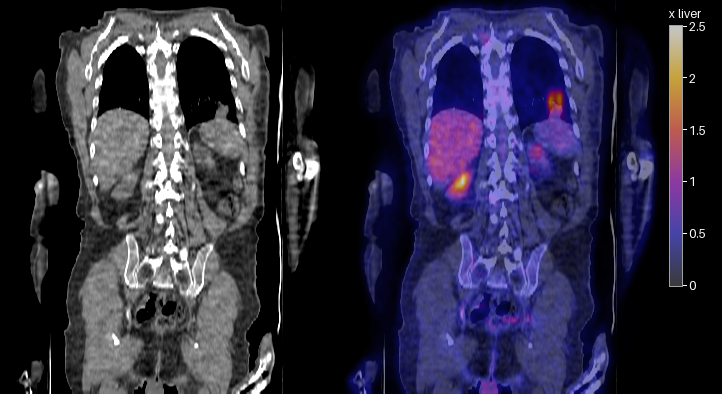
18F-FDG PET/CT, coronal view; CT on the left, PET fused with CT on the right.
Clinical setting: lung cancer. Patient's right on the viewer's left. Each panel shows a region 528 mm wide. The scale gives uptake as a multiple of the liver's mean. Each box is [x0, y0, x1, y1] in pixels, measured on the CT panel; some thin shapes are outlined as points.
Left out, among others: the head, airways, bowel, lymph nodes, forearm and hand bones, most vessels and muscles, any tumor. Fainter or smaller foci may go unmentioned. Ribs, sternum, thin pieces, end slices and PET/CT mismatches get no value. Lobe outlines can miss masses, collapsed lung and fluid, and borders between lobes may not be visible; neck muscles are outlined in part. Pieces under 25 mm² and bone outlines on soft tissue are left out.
The plane lies in the back part of the trunk.
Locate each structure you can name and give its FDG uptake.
| Structure | Location | Uptake |
|---|---|---|
| left kidney | [195, 147, 213, 165] | mean uptake 1.1 times the liver's |
| right kidney | [111, 172, 137, 199] | mean uptake 1.8 times the liver's |
| liver | [95, 109, 148, 190] | here 1.0 times the whole liver's mean |
| left lower lobe | [177, 38, 231, 127] and [225, 97, 237, 121] | mean uptake 0.4 times the liver's |
| right lower lobe | [98, 47, 148, 118] | mean uptake 0.4 times the liver's |
| spleen | [199, 122, 241, 155] | mean uptake 0.7 times the liver's |
| left deep back muscles | [175, 188, 203, 246] and [161, 25, 177, 43] | mean uptake 0.3 times the liver's |
| right deep back muscles | [136, 203, 163, 246] and [139, 25, 154, 43] | mean uptake 0.4 times the liver's |
| left gluteus maximus | [185, 275, 240, 390] | mean uptake 0.3 times the liver's |
| right gluteus maximus | [81, 263, 137, 380] | mean uptake 0.3 times the liver's |
| left gluteus medius | [207, 253, 222, 277] | mean uptake 0.2 times the liver's |
| right gluteus medius | [109, 241, 126, 268] | - |
| left ilium | [190, 244, 212, 293] | mean uptake 0.5 times the liver's |
| left ischium | [195, 344, 198, 349] | - |
| right ilium | [124, 235, 138, 287] | mean uptake 0.6 times the liver's |
| right ischium | [112, 335, 119, 346] | - |
| sacrum | [136, 256, 192, 293] | mean uptake 0.5 times the liver's |
| left humerus | [293, 153, 300, 174] | - |
| left scapula | outline 214,16 218,16 219,22 223,22 222,27 225,31 229,31 237,44 237,49 247,63 248,77 243,77 242,59 238,58 235,47 230,40 227,40 | - |
| right scapula | outline 111,19 113,19 113,21 108,33 105,34 103,40 99,41 95,52 92,53 91,77 88,80 85,69 89,65 92,50 100,34 108,27 | - |
| vertebrae (parts of 13 levels) | [158, 28, 159, 37] and [173, 31, 177, 37] and [139, 34, 142, 40] and [152, 38, 169, 46] and [147, 47, 157, 58] and [162, 47, 170, 55] and [152, 66, 160, 80] and [162, 66, 171, 80] and [153, 81, 173, 99] and [153, 97, 174, 115] and [153, 116, 161, 130] and [170, 116, 177, 127] and [175, 131, 182, 146] and [155, 134, 160, 146] and [153, 153, 165, 180] and [171, 153, 185, 180] and outline 157,172 160,172 161,187 164,188 166,181 170,181 171,190 177,194 177,199 174,196 164,196 163,199 159,199 158,194 161,190 159,183 153,183 152,187 145,187 147,181 155,180 and [178, 172, 181, 180] and [192, 184, 193, 190] and [155, 191, 158, 202] and [179, 194, 183, 199] and [166, 203, 171, 215] and [160, 216, 162, 221] and [156, 216, 159, 221] and [166, 222, 174, 237] and [164, 241, 176, 252] and [180, 250, 184, 255] | mean uptake 0.6 times the liver's |
| right ribs | outline 118,38 127,38 127,40 125,40 124,43 120,43 119,46 115,46 114,49 111,49 104,59 104,62 102,62 98,68 100,56 105,52 105,50 108,50 111,44 114,44 and [136, 47, 144, 55] and [147, 63, 151, 74] and [95, 75, 101, 90] and [150, 81, 151, 87] and [93, 97, 97, 108] and [150, 100, 152, 105] and [91, 119, 95, 130] and [151, 138, 154, 146] and [90, 144, 94, 155] and [93, 175, 97, 183] | - |
| left ribs | outline 192,28 196,28 197,31 203,31 204,34 209,34 210,38 217,38 218,41 221,41 221,43 224,44 226,49 221,49 220,46 216,46 216,44 213,43 212,40 209,40 208,37 196,37 195,33 191,33 and [172, 44, 178, 52] and [226, 59, 233, 68] and [171, 59, 174, 71] and [231, 78, 236, 87] and [172, 78, 174, 83] and [235, 97, 242, 112] and [176, 97, 177, 105] and [180, 116, 183, 124] and [240, 125, 245, 137] and [184, 144, 187, 149] and [241, 163, 244, 174] | - |
Increased uptake in or close to the right kidney lies at [123, 178, 130, 187]; peak above 2.5 times the liver's mean, the top of the scale.
A focus of increased uptake lies in the left lung field, in or next to the left lower lobe, at [214, 94, 227, 108]; peak uptake 2.0 times the liver's mean.